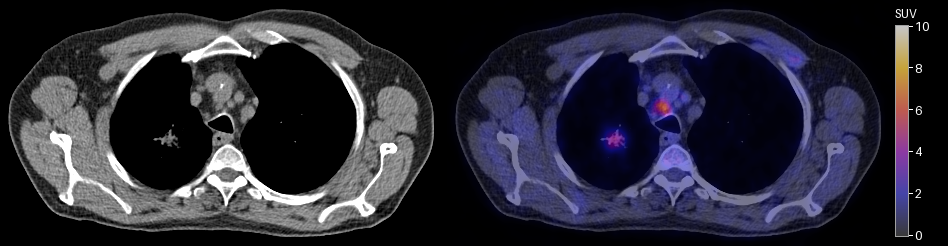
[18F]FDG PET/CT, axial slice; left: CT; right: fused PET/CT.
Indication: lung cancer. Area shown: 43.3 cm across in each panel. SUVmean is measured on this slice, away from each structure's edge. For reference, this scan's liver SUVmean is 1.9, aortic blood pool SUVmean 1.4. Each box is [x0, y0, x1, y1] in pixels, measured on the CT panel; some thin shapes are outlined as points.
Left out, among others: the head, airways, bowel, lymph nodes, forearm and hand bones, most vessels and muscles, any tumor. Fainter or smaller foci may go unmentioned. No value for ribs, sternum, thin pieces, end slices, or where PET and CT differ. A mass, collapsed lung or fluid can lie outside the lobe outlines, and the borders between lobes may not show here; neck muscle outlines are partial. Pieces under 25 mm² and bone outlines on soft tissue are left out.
Thoracic level.
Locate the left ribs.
At [270, 33, 287, 43] and outline 333,62 352,82 363,105 363,129 358,144 356,105 and outline 247,168 253,178 282,195 323,195 304,203 268,199 246,177.
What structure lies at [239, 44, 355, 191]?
Left upper lobe, SUVmean 0.3, well below the liver.
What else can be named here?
Right upper lobe: [111, 56, 210, 188]; SUVmean 0.4, well below the liver
Left deep back muscles: [231, 192, 264, 214]; SUVmean 0.8
Right ribs: [117, 52, 155, 95] and [108, 155, 135, 186] and [196, 168, 207, 182] and [176, 187, 189, 195]
Vertebrae (parts of two levels): [210, 145, 246, 171] and [237, 176, 244, 180] and outline 208,178 218,178 222,182 233,182 236,179 246,181 246,183 235,189 225,205 222,193 216,186 211,185 and [194, 187, 204, 194] and [248, 189, 261, 198]; SUVmean 2.0
Right scapula: outline 53,131 69,136 71,161 77,172 82,177 100,179 128,206 128,211 112,195 103,194 92,185 83,185 80,180 72,185 71,203 60,198 68,186 69,176 62,149 50,139; SUVmean 0.9
Right deep back muscles: [187, 189, 221, 211]; SUVmean 0.8
Left scapula: outline 384,143 394,144 396,150 384,156 379,175 365,193 365,200 374,210 363,215 355,205 343,204 319,220 321,212 327,207 339,200 352,200 362,193 380,169 380,146; SUVmean 1.0
Sternum: [196, 36, 250, 61]
Left lower lobe: [262, 181, 298, 192]
Focal uptake in the chest, near the midline, at [205, 97, 225, 116]: peak SUV 6.3 in this picture. A focus of increased uptake lies in the right lung field, in or next to the right upper lobe, at [159, 132, 176, 148]; peak SUV 4.4 in this picture.